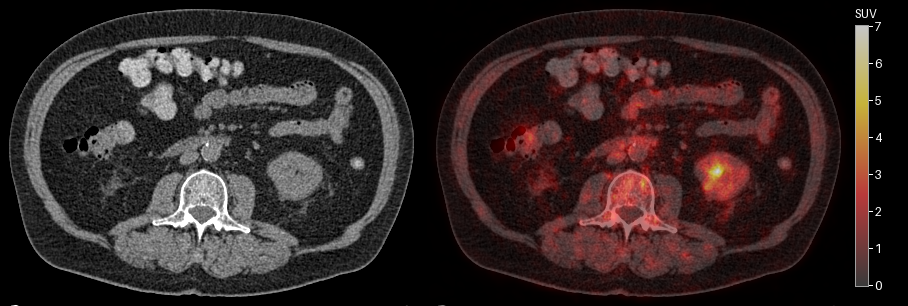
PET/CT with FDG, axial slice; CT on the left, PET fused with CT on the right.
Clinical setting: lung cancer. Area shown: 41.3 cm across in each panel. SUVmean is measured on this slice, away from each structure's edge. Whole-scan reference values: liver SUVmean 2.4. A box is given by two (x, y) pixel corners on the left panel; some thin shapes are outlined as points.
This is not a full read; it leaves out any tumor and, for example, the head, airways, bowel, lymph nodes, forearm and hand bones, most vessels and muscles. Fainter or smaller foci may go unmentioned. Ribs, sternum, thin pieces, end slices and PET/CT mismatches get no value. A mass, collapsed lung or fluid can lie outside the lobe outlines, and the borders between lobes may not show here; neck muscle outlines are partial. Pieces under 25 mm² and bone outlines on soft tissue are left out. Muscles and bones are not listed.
The slice passes through the abdomen.
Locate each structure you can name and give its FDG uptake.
[{"structure": "left kidney", "location": "(267, 152)-(323, 199)", "uptake": "mean SUV 2.7, similar to the liver"}, {"structure": "right kidney", "location": "(111, 178)-(118, 186)"}, {"structure": "aorta", "location": "(200, 143)-(219, 162)", "uptake": "mean SUV 1.4, below the liver"}, {"structure": "IVC", "location": "(180, 150)-(198, 163)"}]
On PET there is increased uptake at (282, 164)-(296, 179), in or next to the left kidney (peak above the display maximum of SUV 7).